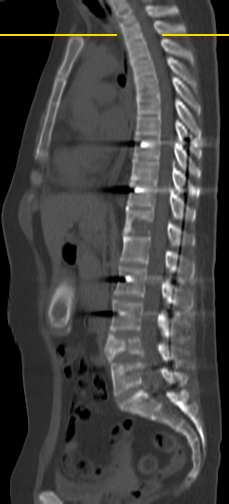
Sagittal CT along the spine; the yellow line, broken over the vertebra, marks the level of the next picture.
The line runs through the body of T3.
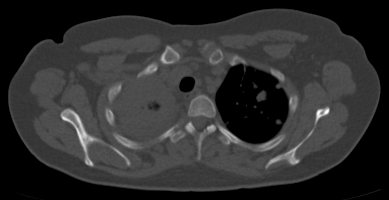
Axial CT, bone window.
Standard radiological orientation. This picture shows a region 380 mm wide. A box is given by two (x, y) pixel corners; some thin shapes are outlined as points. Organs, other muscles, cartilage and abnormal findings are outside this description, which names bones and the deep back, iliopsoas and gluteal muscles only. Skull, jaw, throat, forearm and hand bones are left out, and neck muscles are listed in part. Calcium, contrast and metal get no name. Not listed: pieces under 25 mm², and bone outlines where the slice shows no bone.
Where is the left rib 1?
At (231, 55)-(245, 65).
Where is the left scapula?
Outline (324, 107) (327, 107) (329, 112) (317, 121) (312, 133) (297, 149) (298, 162) (291, 164) (280, 160) (267, 166) (270, 159) (285, 153) (308, 134) (313, 127) (317, 109).
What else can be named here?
Right rib 1: (137, 64)-(156, 77)
Left clavicle: (208, 48)-(223, 63)
Left rib 2: (271, 69)-(284, 82)
Sternum: (203, 44)-(210, 50)
Right paraspinal muscles: (166, 138)-(194, 159)
Left paraspinal muscles: (203, 136)-(228, 160)
Right rib 3: (106, 109)-(113, 125)
T3: (188, 95)-(214, 117) and (195, 130)-(213, 159) and (186, 127)-(193, 134)
Left rib 4: outline (215, 121) (249, 146) (268, 143) (280, 135) (284, 137) (271, 148) (254, 151) (247, 146) (229, 141) (217, 128)
Right rib 2: (108, 84)-(120, 102)
Right scapula: outline (66, 108) (79, 115) (91, 134) (125, 155) (130, 165) (125, 166) (124, 159) (115, 151) (97, 142) (89, 147) (93, 164) (88, 165) (75, 128) (60, 116)
Left rib 3: (289, 96)-(296, 112)
Part of T4: (171, 130)-(184, 142) and (220, 136)-(228, 143) and (186, 123)-(194, 129) and (208, 124)-(214, 129)
Right rib 4: (114, 133)-(142, 148) and (158, 128)-(174, 140)
Right clavicle: (157, 46)-(179, 63)